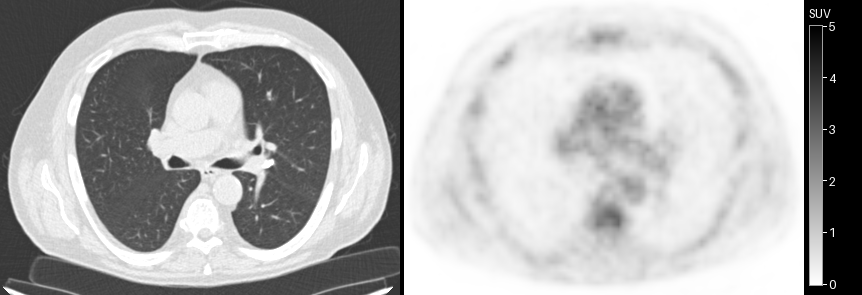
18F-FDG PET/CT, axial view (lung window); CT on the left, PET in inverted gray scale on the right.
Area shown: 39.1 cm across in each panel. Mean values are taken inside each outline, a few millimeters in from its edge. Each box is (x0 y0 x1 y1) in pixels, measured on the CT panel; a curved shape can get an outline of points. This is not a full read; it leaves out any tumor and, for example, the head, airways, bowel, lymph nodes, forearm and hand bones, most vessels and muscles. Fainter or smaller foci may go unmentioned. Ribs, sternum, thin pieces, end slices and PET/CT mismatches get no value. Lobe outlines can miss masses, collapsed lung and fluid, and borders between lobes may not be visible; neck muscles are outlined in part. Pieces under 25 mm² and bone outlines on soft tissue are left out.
Thoracic level.
[{"structure": "left lower lobe", "location": "(231 170 316 248)", "uptake": "SUVmean about 0.4"}, {"structure": "right lower lobe", "location": "(97 169 199 251)", "uptake": "SUVmean about 0.4"}, {"structure": "left upper lobe", "location": "(200 46 330 200)", "uptake": "SUVmean about 0.3"}, {"structure": "right upper lobe", "location": "(76 49 196 213)", "uptake": "SUVmean about 0.3"}, {"structure": "aorta", "location": "(173 92 209 128) and (213 175 241 205)", "uptake": "SUVmean about 1.9"}, {"structure": "pulmonary artery", "location": "outline 213,84 233,87 239,97 238,108 219,142 198,156 160,153 157,149 163,141 214,126 206,94 and (250 158 265 174)", "uptake": "SUVmean about 1.6"}, {"structure": "left deep back muscles", "location": "(211 247 249 270)", "uptake": "SUVmean about 0.7"}, {"structure": "right deep back muscles", "location": "(170 249 202 271)", "uptake": "SUVmean about 0.7"}, {"structure": "left scapula", "location": "outline 363,145 367,153 366,166 343,207 336,213 343,196 355,182"}, {"structure": "right scapula", "location": "outline 44,166 47,167 50,180 62,200 64,214 77,232 63,219 56,195 43,186 41,175"}, {"structure": "sternum", "location": "(182 30 223 49)"}, {"structure": "vertebrae (parts of two levels)", "location": "(185 200 216 236) and (186 237 221 253) and (205 264 210 274)", "uptake": "SUVmean about 2.4"}, {"structure": "right ribs", "location": "(86 50 110 73) and (68 95 79 125) and outline 69,157 75,158 84,187 85,208 102,236 113,246 131,254 167,252 163,259 142,265 126,262 109,250 83,210 69,173 and (180 221 187 232)"}, {"structure": "left ribs", "location": "(311 57 335 88) and (331 120 341 149) and outline 328,186 332,189 321,219 295,250 275,259 259,259 243,251 273,251 289,243 305,228"}]